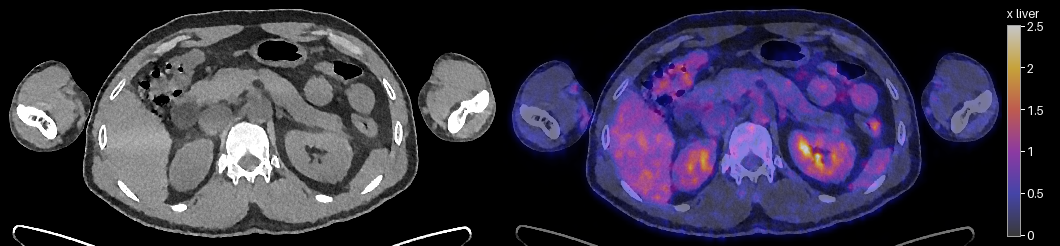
PET/CT with FDG, axial view; left: CT; right: fused PET/CT.
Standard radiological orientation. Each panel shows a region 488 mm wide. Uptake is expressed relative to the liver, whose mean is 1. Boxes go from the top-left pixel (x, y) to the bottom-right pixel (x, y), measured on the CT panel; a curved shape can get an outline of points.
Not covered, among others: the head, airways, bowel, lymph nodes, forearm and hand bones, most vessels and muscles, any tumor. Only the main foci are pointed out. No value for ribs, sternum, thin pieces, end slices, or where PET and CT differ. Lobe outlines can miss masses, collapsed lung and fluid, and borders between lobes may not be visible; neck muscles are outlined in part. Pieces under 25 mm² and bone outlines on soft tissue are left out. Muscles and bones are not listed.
Abdominal level.
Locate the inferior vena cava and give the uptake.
At (199, 105) to (230, 135); mean uptake 0.7 times the liver's.
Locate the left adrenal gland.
At (277, 108) to (291, 118).
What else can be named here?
Liver: (108, 90) to (170, 201); mean uptake on this slice 1.0 times the whole liver's mean
Stomach: (252, 38) to (305, 66); mean uptake 0.2 times the liver's
Pancreas: outline (222, 69) (270, 70) (287, 79) (306, 104) (320, 112) (336, 115) (341, 127) (329, 129) (297, 120) (275, 100) (259, 77) (252, 78) (233, 97) (205, 103) (197, 97) (193, 85) (202, 79) (213, 78); mean uptake 0.5 times the liver's
Right kidney: (168, 139) to (213, 190); mean uptake 1.2 times the liver's
Left kidney: (285, 130) to (353, 181); mean uptake 1.1 times the liver's
Aorta: (246, 101) to (270, 123); mean uptake 0.7 times the liver's
Spleen: (351, 148) to (387, 187); mean uptake 0.8 times the liver's
Increased uptake in or close to the left kidney lies at (297, 142) to (306, 154) and (311, 154) to (318, 164); brightest of these: peak above 2.5 times the liver's mean, the top of the scale.